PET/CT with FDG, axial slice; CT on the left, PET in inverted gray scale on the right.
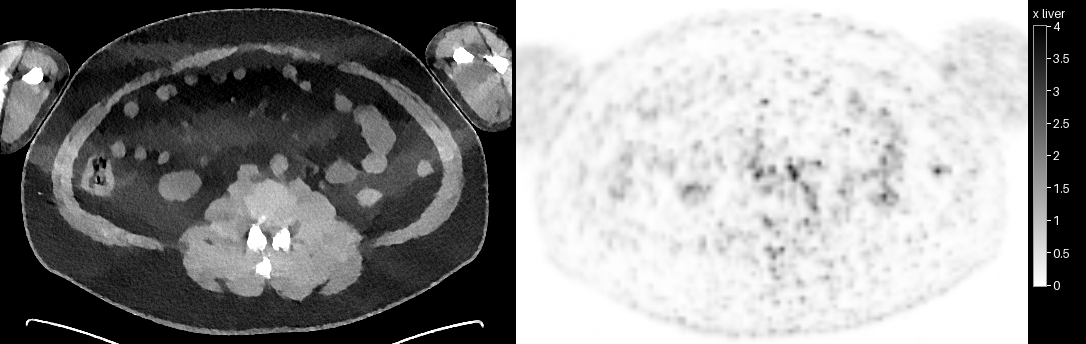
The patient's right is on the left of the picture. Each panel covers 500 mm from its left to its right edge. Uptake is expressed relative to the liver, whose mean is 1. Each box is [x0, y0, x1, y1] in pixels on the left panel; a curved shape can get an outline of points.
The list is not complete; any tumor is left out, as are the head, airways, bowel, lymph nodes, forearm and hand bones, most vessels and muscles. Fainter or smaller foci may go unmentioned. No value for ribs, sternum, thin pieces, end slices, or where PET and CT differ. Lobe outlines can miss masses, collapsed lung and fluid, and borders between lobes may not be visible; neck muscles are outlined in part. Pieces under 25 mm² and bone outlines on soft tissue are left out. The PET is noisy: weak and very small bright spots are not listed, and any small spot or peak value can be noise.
The slice passes through the abdomen.
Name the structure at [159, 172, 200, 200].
Right kidney.
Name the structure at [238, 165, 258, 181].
Inferior vena cava, mean uptake 1.6 times the liver's.
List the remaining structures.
Left psoas: [298, 185, 333, 230]; mean uptake 0.4 times the liver's
Left kidney: [358, 188, 380, 204]
Aorta: [270, 155, 287, 174]
Vertebrae (parts of two levels): [258, 216, 266, 220] and [247, 227, 260, 249] and [282, 230, 289, 247] and [253, 233, 266, 246] and [273, 234, 284, 247] and [258, 261, 271, 273]
Right deep back muscles: [189, 239, 259, 293]; mean uptake 0.2 times the liver's
Right psoas: [208, 189, 242, 232]; mean uptake 0.3 times the liver's
Left deep back muscles: [275, 239, 356, 295]; mean uptake 0.3 times the liver's
Increased uptake in or close to the left kidney lies at [366, 194, 370, 199]; peak uptake 2.7 times the liver's mean.